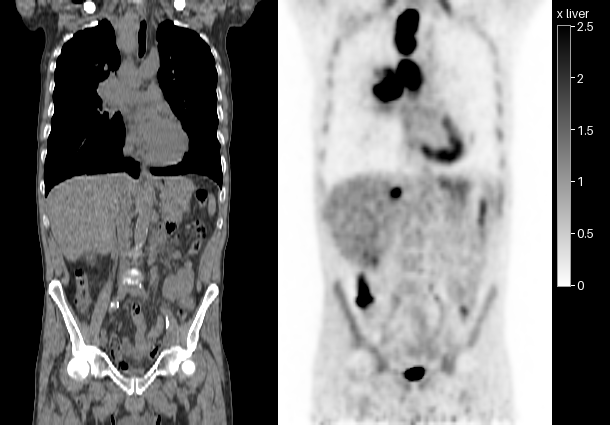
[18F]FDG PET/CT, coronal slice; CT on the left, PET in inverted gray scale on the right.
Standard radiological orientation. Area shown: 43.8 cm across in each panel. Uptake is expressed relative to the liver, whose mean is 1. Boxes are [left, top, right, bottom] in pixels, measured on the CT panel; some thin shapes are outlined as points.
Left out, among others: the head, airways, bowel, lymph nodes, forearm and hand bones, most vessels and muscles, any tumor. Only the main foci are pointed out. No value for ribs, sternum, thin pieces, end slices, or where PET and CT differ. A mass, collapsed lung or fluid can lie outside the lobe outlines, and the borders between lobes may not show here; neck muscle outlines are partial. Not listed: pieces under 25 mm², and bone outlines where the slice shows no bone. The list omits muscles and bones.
The plane lies in the middle of the trunk.
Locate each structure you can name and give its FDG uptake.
Urinary bladder, [125, 369, 143, 377], peak above 2.5 times the liver's mean, the top of the scale. Right kidney at [86, 253, 94, 265]. Liver, [47, 175, 116, 261] and [127, 175, 138, 193], mean uptake on this slice 1.1 times the whole liver's mean. Left lower lobe outline 207,131 215,131 216,140 219,144 221,186 209,174 199,174 198,171 188,171 187,174 152,174 150,171 152,166 156,166 157,169 158,166 160,169 163,169 164,166 178,166 179,162 186,158 189,150 196,146 197,141: mean uptake 0.2 times the liver's. Right lower lobe [45, 109, 138, 196]: mean uptake 0.2 times the liver's. Right middle lobe: [69, 103, 122, 127]. Left upper lobe, [156, 22, 217, 149], mean uptake 0.2 times the liver's. Right upper lobe [53, 22, 119, 115]: mean uptake 0.3 times the liver's. Pancreas [163, 203, 181, 221]: mean uptake 1.0 times the liver's. Spleen: [207, 194, 215, 215]. Stomach, [154, 175, 193, 211], mean uptake 1.3 times the liver's. The myocardium is at outline 165,119 176,119 181,127 187,131 189,137 188,152 185,158 177,162 177,165 155,165 154,161 148,161 146,158 145,147 147,144 149,152 156,159 177,159 184,149 185,137 174,124 169,124, peak uptake 2.5 times the liver's mean. The left atrium is at [132, 109, 161, 143]. Right atrium [125, 128, 140, 149]: mean uptake 1.0 times the liver's. Left ventricle [148, 122, 184, 158]: mean uptake 1.5 times the liver's. Aorta, [134, 194, 151, 246] and [139, 59, 159, 77], mean uptake 0.9 times the liver's. Left iliac artery at outline 156,306 165,306 165,308 166,309 166,315 168,319 168,327 169,328 169,340 169,337 168,336 166,336 166,316 165,315 163,315 163,312 162,311 159,311 159,309 158,308 156,308 and [139, 284, 146, 296]. Right iliac artery: [110, 300, 118, 311]. The right external iliac artery is at [101, 328, 104, 336]. Left iliac vein at [125, 284, 140, 296]. Left external iliac vein at [163, 337, 169, 349]. The right common iliac vein is at [117, 281, 124, 299]. The right external iliac vein is at [100, 337, 106, 346]. Inferior vena cava [116, 175, 131, 249] and [120, 256, 127, 268] and [123, 147, 132, 155]: mean uptake 0.9 times the liver's away from the focus. Pulmonary artery [121, 81, 161, 102]: mean uptake 1.0 times the liver's.
Increased uptake in the chest, right of the midline, next to the right upper lobe and the pulmonary artery covers [94, 9, 146, 108] (peak above 2.5 times the liver's mean, the top of the scale). A focus of increased uptake lies at the edge of the inferior vena cava, at [112, 187, 122, 196]; peak above 2.5 times the liver's mean, the top of the scale. Focal uptake in the lower neck, right of the midline, at [108, 0, 116, 5]: peak uptake 1.8 times the liver's mean. Focal uptake in the lower neck, left of the midline, at [161, 0, 171, 11]: peak uptake 1.8 times the liver's mean.
There is increased uptake outside the named organs at [78, 278, 94, 308] (peak above 2.5 times the liver's mean, the top of the scale).